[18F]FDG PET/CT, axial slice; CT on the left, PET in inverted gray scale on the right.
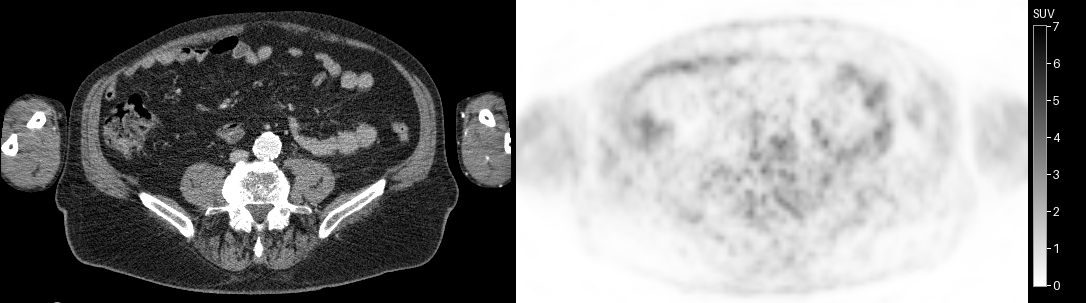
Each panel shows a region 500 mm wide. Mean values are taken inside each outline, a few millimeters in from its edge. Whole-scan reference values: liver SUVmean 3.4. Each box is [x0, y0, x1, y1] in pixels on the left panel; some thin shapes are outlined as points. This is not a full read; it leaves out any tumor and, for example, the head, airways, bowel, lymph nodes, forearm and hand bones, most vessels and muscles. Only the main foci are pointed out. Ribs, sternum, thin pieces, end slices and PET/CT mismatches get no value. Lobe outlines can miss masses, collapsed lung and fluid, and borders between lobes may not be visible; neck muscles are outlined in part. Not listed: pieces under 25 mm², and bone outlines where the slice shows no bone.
Lower abdomen, at the iliac crests.
Anatomy and uptake:
Aorta: [254, 132, 280, 158]; SUVmean about 2.6, below the liver
Inferior vena cava: [229, 150, 248, 161]
Left deep back muscles: [268, 230, 313, 268]; SUVmean about 0.9
Right deep back muscles: [197, 227, 251, 268]; SUVmean about 0.7
Left gluteus medius: [351, 207, 377, 224]
Right gluteus medius: [144, 213, 171, 231]
Left psoas: [288, 159, 331, 200]; SUVmean about 1.6
Right psoas: [181, 164, 225, 204]; SUVmean about 1.5
Left ilium: outline 380,179 385,183 379,195 341,218 325,237 318,235 320,225 332,210 365,192; SUVmean about 1.2
Right ilium: outline 143,192 187,216 193,225 193,235 186,237 174,224 147,207 140,198; SUVmean about 1.3
Vertebrae (parts of two levels): [206, 162, 311, 226] and [269, 218, 283, 229] and [235, 219, 250, 232] and [254, 238, 262, 255]; SUVmean about 1.9